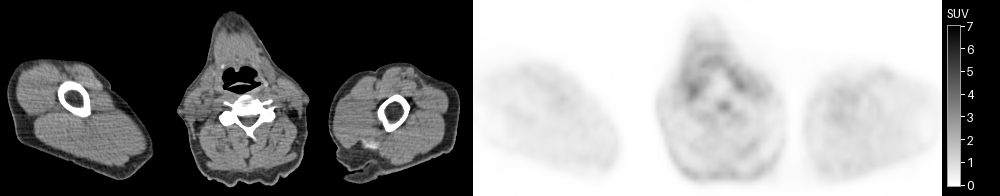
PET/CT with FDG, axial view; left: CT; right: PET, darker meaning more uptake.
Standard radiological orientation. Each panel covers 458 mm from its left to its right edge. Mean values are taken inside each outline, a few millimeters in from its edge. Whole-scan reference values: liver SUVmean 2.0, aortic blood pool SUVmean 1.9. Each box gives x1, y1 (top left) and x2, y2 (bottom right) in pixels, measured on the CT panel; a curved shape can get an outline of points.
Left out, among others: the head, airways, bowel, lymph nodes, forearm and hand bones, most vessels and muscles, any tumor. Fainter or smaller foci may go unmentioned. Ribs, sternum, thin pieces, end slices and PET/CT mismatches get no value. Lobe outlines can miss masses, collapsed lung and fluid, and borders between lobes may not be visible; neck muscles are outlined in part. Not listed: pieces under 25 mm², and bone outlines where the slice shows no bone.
Level of the middle cervical spine.
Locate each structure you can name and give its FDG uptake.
The left humerus is at x1=378 y1=95 x2=408 y2=132, SUVmean 0.9. Right humerus, x1=58 y1=81 x2=90 y2=117, SUVmean 0.9. Cervical vertebrae (parts of two levels): x1=240 y1=95 x2=247 y2=99 and outline 255,100 261,103 271,100 263,103 262,108 273,108 274,117 258,123 251,132 254,137 236,122 221,122 220,115 224,111 234,111 231,105 224,103 237,101 240,108 248,108.
Focal uptake in the middle of the neck, right of the midline, in front of the spine, at x1=215 y1=83 x2=225 y2=98: peak SUV 3.5 in this picture. A focus of increased uptake lies in the middle of the neck, left of the midline, in front of the spine, at x1=263 y1=79 x2=271 y2=89; peak SUV 3.2 in this picture.